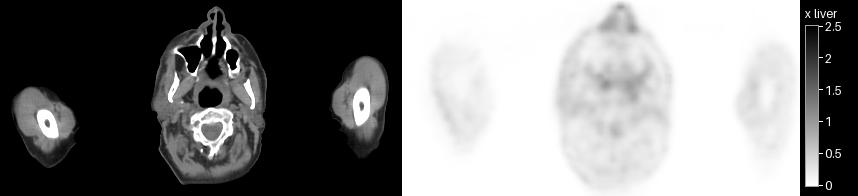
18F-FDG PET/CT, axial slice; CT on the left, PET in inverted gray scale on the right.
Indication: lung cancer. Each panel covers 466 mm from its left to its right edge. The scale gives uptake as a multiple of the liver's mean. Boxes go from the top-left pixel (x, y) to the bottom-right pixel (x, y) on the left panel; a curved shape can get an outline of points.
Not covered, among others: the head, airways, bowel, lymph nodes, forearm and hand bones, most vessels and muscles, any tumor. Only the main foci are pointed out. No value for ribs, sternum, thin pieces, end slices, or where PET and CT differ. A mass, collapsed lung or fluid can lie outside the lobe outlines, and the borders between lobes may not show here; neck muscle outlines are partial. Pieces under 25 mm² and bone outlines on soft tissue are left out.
Level of the upper cervical spine.
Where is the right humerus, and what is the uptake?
At (37, 109) to (57, 136); about 0.3 x liver.
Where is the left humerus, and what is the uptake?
At (354, 88) to (369, 123); about 0.1 x liver.
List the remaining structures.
Cervical vertebrae (parts of two levels): (191, 108) to (232, 148) and (194, 133) to (198, 138) and (209, 140) to (222, 157); about 0.3 x liver